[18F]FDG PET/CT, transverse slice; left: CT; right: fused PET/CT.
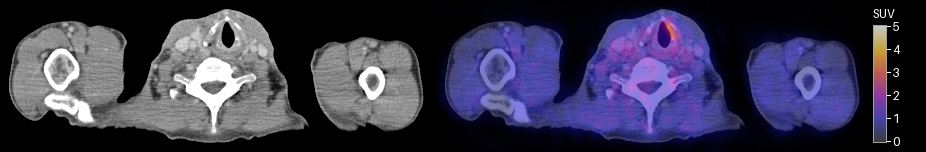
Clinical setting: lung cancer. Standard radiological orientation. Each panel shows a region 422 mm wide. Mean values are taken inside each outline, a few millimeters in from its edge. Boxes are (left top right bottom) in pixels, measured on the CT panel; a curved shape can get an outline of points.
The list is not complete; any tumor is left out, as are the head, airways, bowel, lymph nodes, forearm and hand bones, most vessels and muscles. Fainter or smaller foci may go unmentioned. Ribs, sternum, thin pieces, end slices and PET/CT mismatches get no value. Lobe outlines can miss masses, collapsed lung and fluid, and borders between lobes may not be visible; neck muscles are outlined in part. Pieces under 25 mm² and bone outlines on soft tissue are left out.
The slice passes through the lower neck.
Right lobe of the thyroid: (192 34 201 45). The left paraspinal muscles (part) are at (221 102 247 125), mean SUV 1.0. Right paraspinal muscles (part) (177 99 207 124): mean SUV 1.2. The right clavicle is at (78 102 93 121). Left humerus, (359 66 384 99), mean SUV 0.8. Right humerus (44 48 79 92): mean SUV 0.7. Right scapula (45 90 79 113): mean SUV 0.5. The vertebrae (parts of three levels) are at (201 59 227 65) and outline 226,65 230,66 232,79 248,74 253,74 254,79 244,81 220,103 214,122 208,103 188,92 186,85 175,81 174,76 180,74 193,80 198,68 217,71 and (171 90 177 96), mean SUV 1.3.
A focus of increased uptake lies in the lower neck, left of the midline, in front of the spine, at (229 22 239 37); SUV up to 3.4 here.